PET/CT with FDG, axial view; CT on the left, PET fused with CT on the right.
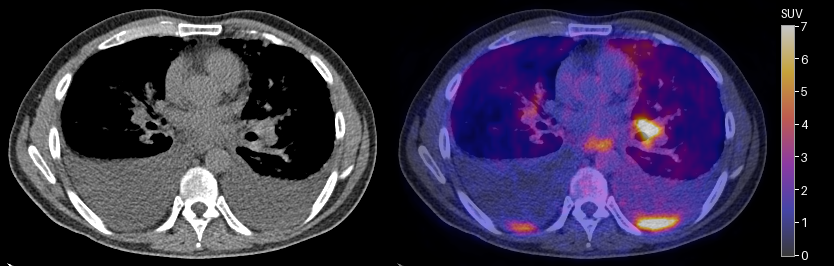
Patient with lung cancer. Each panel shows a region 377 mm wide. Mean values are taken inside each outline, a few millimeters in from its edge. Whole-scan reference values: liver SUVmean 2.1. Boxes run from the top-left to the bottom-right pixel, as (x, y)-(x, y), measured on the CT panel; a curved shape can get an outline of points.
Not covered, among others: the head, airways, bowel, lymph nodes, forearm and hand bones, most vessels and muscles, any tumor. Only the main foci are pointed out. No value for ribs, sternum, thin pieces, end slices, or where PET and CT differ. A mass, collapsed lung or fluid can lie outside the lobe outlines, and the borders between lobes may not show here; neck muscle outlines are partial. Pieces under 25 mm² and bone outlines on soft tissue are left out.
Chest.
The left atrium is at (179, 108)-(224, 136), SUVmean about 1.7, below the liver. Right atrium (163, 60)-(184, 96): SUVmean about 1.7, below the liver. Aorta, (183, 74)-(219, 105) and (205, 148)-(231, 172), SUVmean about 1.9 outside the focus, similar to the liver. The junction of the right ventricular outflow tract and the main pulmonary artery is at (203, 51)-(241, 88), SUVmean about 1.7, below the liver. Pulmonary artery at (265, 123)-(273, 139). The left deep back muscles are at (203, 223)-(244, 247), SUVmean about 0.8. Right deep back muscles (159, 223)-(195, 247): SUVmean about 0.9. Left scapula: (340, 167)-(351, 177). The right scapula is at outline (30, 146) (37, 150) (45, 162) (54, 178) (53, 182) (45, 176) (33, 161) (28, 150). Sternum at (178, 24)-(222, 35). The vertebrae (parts of two levels) are at (183, 171)-(217, 216) and (186, 217)-(209, 238). Right ribs at (99, 31)-(125, 48) and (55, 76)-(70, 99) and (49, 128)-(59, 158) and outline (69, 193) (78, 197) (111, 233) (102, 232) (91, 224) (75, 207) and (156, 197)-(182, 231). The left ribs are at (265, 34)-(282, 44) and (313, 57)-(332, 82) and (336, 113)-(344, 138) and outline (334, 173) (335, 182) (327, 199) (318, 212) (305, 222) (311, 215) (314, 203) (325, 189) (329, 177) and outline (220, 197) (223, 198) (232, 215) (252, 234) (240, 233) (227, 223) (217, 207).
A focus of increased uptake lies in the chest, left of the midline, at (243, 115)-(272, 146); peak over SUV 7, where the scale ends. There is a focus of increased uptake in the chest, left of the midline, next to a left rib (peak over SUV 7, where the scale ends), at (245, 215)-(288, 230). A focus of increased uptake lies in the chest, right of the midline, at (125, 225)-(141, 230); peak SUV 4.9 in this picture. There is a focus of increased uptake at the edge of the aorta (peak SUV 4.6 in this picture), at (210, 144)-(220, 149).